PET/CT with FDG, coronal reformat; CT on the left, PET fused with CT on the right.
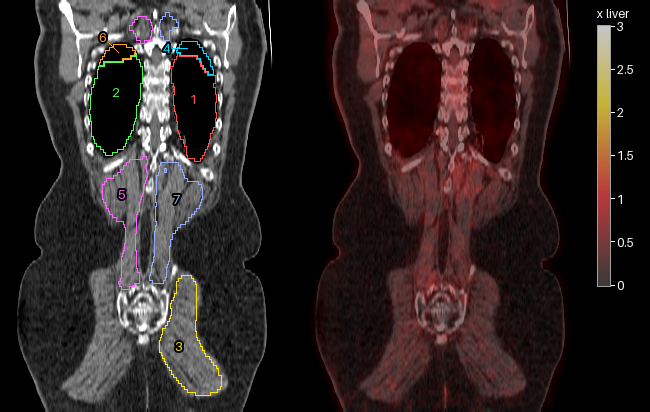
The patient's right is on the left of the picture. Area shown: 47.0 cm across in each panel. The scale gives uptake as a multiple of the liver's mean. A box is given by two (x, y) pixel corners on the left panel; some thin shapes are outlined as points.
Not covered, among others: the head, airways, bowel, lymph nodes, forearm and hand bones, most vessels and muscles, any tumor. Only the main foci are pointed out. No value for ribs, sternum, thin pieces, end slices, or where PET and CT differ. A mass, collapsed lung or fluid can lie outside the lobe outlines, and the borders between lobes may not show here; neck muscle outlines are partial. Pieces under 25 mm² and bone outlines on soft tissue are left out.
The plane lies in the back part of the trunk.
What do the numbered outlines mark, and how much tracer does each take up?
1: left lower lobe, mean uptake 0.3 times the liver's
2: right lower lobe, mean uptake 0.3 times the liver's
3: left gluteus maximus, mean uptake 0.3 times the liver's
4: left upper lobe
5: right deep back muscles, mean uptake 0.4 times the liver's
6: right upper lobe
7: left deep back muscles, mean uptake 0.4 times the liver's
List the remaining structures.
Right gluteus maximus: (69, 272)-(130, 399); mean uptake 0.3 times the liver's
Left ilium: (171, 265)-(176, 277)
Sacrum and coccyx: (117, 284)-(168, 342); mean uptake 0.4 times the liver's
Left scapula: outline (233, 6) (234, 24) (229, 31) (226, 47) (227, 68) (224, 61) (225, 37) (218, 36) (217, 33) (208, 33) (205, 25) (211, 31) (212, 28) (215, 31) (224, 31) (227, 27) (230, 9)
Right scapula: outline (61, 0) (66, 0) (68, 3) (74, 27) (77, 28) (80, 34) (96, 34) (97, 31) (103, 31) (104, 28) (106, 31) (105, 36) (84, 36) (83, 40) (79, 41) (80, 74) (78, 74) (79, 53) (76, 37) (68, 19) (60, 8) (59, 3)
Vertebrae (parts of 11 levels): (153, 9)-(156, 18) and (154, 25)-(158, 36) and (171, 28)-(177, 36) and (145, 37)-(165, 46) and (159, 44)-(166, 55) and (145, 47)-(151, 55) and (161, 59)-(164, 65) and (147, 66)-(166, 80) and (146, 81)-(165, 96) and (145, 97)-(165, 111) and (146, 112)-(150, 121) and (158, 112)-(164, 121) and (143, 128)-(149, 149) and (160, 128)-(164, 139) and (159, 144)-(164, 152) and (157, 144)-(163, 152) and (163, 153)-(172, 161) and (150, 156)-(156, 171) and (146, 178)-(153, 189); mean uptake 0.7 times the liver's
Right ribs: (107, 34)-(120, 40) and (136, 44)-(143, 52) and (91, 47)-(102, 55) and (144, 59)-(147, 68) and (87, 62)-(94, 71) and (85, 75)-(90, 86) and (84, 94)-(88, 105) and (143, 94)-(145, 102) and (140, 109)-(144, 118) and (85, 115)-(88, 130) and (138, 128)-(143, 133) and (86, 144)-(92, 155) and (103, 159)-(122, 171)
Left ribs: (193, 31)-(199, 33) and (205, 41)-(215, 49) and (168, 44)-(175, 52) and (214, 56)-(220, 68) and (165, 59)-(169, 71) and (216, 75)-(222, 83) and (218, 94)-(221, 108) and (165, 109)-(169, 118) and (216, 119)-(221, 130) and (166, 125)-(170, 133) and (214, 144)-(219, 155) and (174, 150)-(188, 164) and (201, 169)-(213, 180)